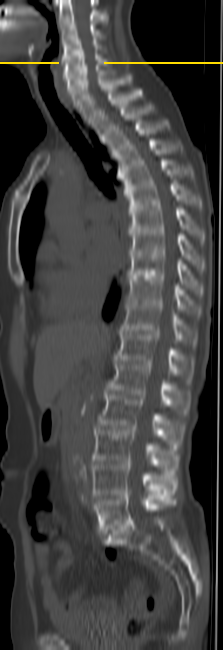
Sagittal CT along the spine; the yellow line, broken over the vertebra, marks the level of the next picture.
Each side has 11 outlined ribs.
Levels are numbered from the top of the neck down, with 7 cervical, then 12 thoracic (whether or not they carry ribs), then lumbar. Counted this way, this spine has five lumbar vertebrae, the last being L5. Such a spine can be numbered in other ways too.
The slice is at C5.
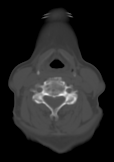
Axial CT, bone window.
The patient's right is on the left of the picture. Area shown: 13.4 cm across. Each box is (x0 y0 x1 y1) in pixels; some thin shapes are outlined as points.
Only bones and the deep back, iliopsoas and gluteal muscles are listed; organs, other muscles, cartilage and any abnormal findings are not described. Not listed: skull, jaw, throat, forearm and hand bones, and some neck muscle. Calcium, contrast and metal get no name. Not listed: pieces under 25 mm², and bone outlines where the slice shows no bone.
Anatomy:
- C5 vertebra: (31 78 76 119)